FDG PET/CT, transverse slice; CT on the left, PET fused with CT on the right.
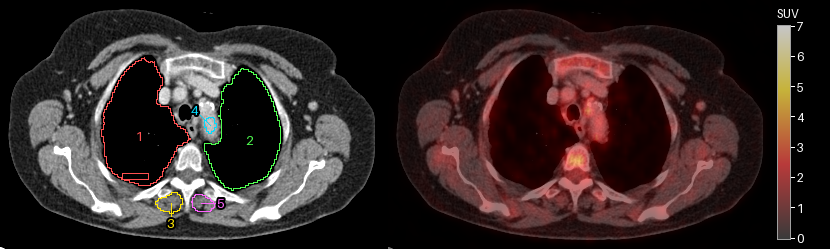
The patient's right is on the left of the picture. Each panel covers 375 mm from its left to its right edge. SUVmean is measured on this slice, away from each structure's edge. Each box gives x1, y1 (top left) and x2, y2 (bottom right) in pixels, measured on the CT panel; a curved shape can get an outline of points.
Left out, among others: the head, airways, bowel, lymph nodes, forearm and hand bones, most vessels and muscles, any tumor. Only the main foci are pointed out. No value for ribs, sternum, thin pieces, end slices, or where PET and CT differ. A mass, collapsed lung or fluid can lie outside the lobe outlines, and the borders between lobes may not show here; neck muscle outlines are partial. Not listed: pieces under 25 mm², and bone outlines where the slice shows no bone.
Chest.
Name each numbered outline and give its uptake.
1: right upper lobe, SUVmean 0.5
2: left upper lobe, SUVmean 0.5
3: right deep back muscles, SUVmean 1.0
4: aorta
5: left deep back muscles, SUVmean 0.7
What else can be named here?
Left scapula: outline 313,160 323,161 324,165 314,169 299,192 292,194 281,204 278,217 251,218 256,210 274,205 294,192 302,183 309,163
Right scapula: outline 56,146 69,148 74,175 99,200 115,203 119,207 118,214 110,210 93,209 93,199 89,191 73,178 68,160 54,152
Sternum: x1=166 y1=53 x2=224 y2=77
Vertebrae (parts of two levels): x1=177 y1=148 x2=200 y2=170 and outline 195,180 202,180 203,183 194,189 188,198 188,207 186,208 183,192 172,183 182,181 190,184 and x1=158 y1=189 x2=170 y2=197 and x1=204 y1=189 x2=217 y2=199; SUVmean 3.5
Right ribs: outline 128,60 131,61 120,72 103,104 99,122 95,122 95,111 104,96 107,86 120,71 121,66 and x1=98 y1=161 x2=113 y2=180 and x1=134 y1=179 x2=169 y2=199
Left ribs: outline 262,74 268,77 267,80 276,93 282,110 287,115 288,134 285,140 274,97 and x1=264 y1=171 x2=279 y2=187 and x1=210 y1=182 x2=243 y2=202